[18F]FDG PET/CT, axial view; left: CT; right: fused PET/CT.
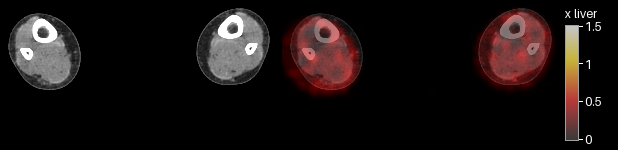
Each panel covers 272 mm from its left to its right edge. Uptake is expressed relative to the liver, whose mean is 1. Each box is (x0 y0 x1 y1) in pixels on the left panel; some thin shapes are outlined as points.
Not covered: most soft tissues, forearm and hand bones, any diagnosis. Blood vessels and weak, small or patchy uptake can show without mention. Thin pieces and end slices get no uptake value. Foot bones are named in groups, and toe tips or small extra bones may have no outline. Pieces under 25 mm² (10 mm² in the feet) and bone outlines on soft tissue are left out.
Lower legs.
[{"structure": "left fibula", "location": "(245 43 256 54)"}, {"structure": "right fibula", "location": "(20 47 32 59)"}, {"structure": "left tibia", "location": "(218 15 243 39)", "uptake": "mean uptake 0.1 times the liver's"}, {"structure": "right tibia", "location": "(32 18 56 43)", "uptake": "mean uptake 0.2 times the liver's"}]